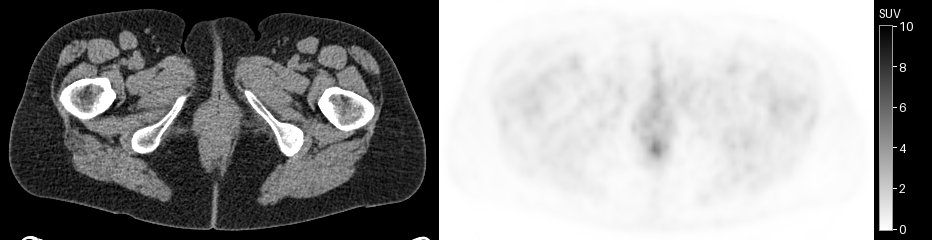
FDG PET/CT, transverse slice; CT on the left, PET in inverted gray scale on the right.
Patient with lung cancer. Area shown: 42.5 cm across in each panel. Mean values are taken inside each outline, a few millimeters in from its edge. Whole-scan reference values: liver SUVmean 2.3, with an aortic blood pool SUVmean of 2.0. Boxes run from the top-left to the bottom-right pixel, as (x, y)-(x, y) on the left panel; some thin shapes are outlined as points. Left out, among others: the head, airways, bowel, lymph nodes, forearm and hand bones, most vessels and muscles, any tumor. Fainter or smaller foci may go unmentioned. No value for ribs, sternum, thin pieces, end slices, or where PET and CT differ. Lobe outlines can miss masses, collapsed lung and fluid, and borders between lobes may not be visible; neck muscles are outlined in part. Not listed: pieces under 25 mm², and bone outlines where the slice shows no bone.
Pelvic level.
The left gluteus maximus is at (263, 139)-(365, 203), SUVmean 0.8. Right gluteus maximus (66, 131)-(166, 197): SUVmean 0.7. Left iliopsoas, (313, 74)-(329, 92), SUVmean 1.2. Right iliopsoas at (107, 70)-(120, 86). The left inferior pubic (ischiopubic) ramus and ischium are at outline (244, 91) (254, 94) (276, 121) (294, 125) (302, 131) (302, 144) (292, 155) (281, 150) (272, 128) (256, 113), SUVmean 1.1. Right inferior pubic (ischiopubic) ramus and ischium outline (181, 96) (185, 96) (185, 100) (160, 136) (159, 144) (149, 152) (133, 149) (133, 134) (162, 121): SUVmean 0.9. The left femur is at (318, 87)-(373, 130), SUVmean 1.3. Right femur, (60, 78)-(115, 119), SUVmean 1.2.
There is also increased uptake at (213, 144)-(220, 152) (peak SUV 4.9 in this picture), outside the named organs.